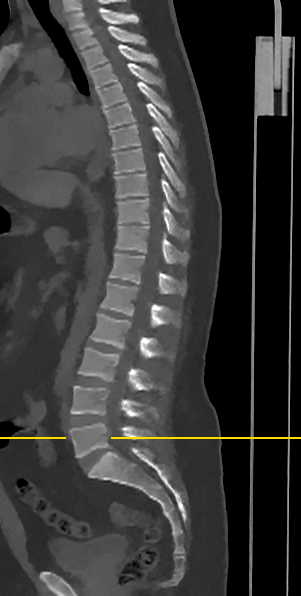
Sagittal CT along the spine; the yellow line, broken over the vertebra, marks the level of the next picture.
The slice is at L5.
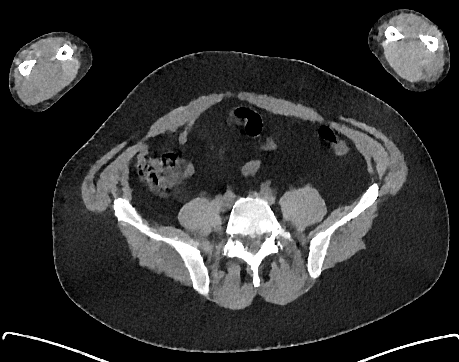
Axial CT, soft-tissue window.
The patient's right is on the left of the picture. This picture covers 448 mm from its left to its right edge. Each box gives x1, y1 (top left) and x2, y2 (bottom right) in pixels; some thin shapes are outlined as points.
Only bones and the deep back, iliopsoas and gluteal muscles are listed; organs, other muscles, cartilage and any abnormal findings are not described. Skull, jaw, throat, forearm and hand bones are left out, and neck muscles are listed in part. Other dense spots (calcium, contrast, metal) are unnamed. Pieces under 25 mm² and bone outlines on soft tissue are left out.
The L5 vertebra is at x1=227 y1=199 x2=289 y2=236 and outline 267,241 272,241 278,248 278,253 270,253 258,265 260,281 255,286 253,265 240,258 229,258 227,254 240,245 244,253 255,259. Left ilium: outline 375,181 380,185 378,197 331,234 321,260 320,273 317,278 310,279 307,273 310,241 351,213. Right ilium: outline 120,196 129,202 141,224 160,236 197,248 208,271 208,295 201,295 193,287 183,257 174,247 118,220 113,199. Left deep back muscles: x1=263 y1=257 x2=305 y2=301. Right deep back muscles: x1=212 y1=259 x2=251 y2=305. Left gluteus medius at x1=326 y1=208 x2=376 y2=265. Right gluteus medius: x1=120 y1=225 x2=188 y2=281. Left psoas: x1=280 y1=188 x2=322 y2=227. The left iliacus is at x1=315 y1=217 x2=331 y2=231. Right iliopsoas at x1=151 y1=199 x2=222 y2=241.